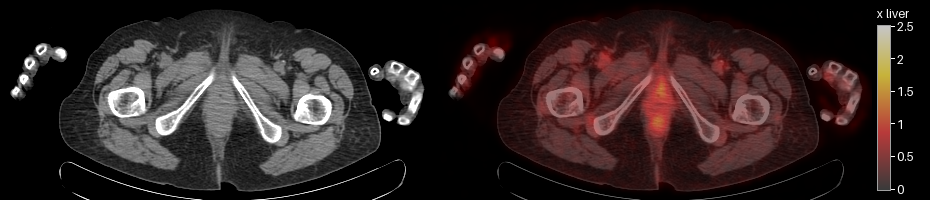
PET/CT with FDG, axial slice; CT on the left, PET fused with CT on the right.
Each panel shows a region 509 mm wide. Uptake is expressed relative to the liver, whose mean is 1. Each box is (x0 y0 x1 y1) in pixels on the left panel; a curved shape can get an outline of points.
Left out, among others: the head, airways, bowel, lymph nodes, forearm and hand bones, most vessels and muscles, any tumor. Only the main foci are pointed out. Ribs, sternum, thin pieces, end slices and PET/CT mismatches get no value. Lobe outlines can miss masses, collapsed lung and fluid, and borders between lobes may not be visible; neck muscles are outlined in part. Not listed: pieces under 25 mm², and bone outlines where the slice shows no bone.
The slice passes through the pelvis.
Left gluteus maximus, (264 128 339 174), mean uptake 0.3 times the liver's. Right gluteus maximus (100 123 176 167): mean uptake 0.3 times the liver's. The left iliopsoas is at (294 79 308 95). The right iliopsoas is at (135 71 150 88), mean uptake 0.4 times the liver's. The left inferior pubic (ischiopubic) ramus and ischium are at outline 232,74 258,111 280,127 281,133 276,141 269,142 264,139 256,119 230,80, mean uptake 0.3 times the liver's. Right inferior pubic (ischiopubic) ramus and ischium outline 211,73 213,79 182,114 175,128 168,134 160,134 156,128 156,119 177,110: mean uptake 0.3 times the liver's. Left femur, (295 94 332 124), mean uptake 0.3 times the liver's. Right femur (107 87 144 117): mean uptake 0.4 times the liver's.